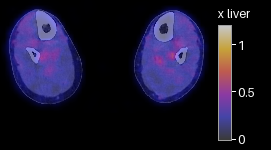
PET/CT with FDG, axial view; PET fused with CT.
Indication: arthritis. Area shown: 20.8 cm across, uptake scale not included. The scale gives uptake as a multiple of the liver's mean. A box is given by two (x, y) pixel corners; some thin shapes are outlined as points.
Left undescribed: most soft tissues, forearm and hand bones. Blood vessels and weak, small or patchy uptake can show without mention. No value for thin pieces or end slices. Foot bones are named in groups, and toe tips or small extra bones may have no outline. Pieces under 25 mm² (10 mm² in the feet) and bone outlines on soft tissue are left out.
The slice passes through the lower legs.
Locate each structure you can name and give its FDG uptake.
[{"structure": "left fibula", "location": "(176, 47)-(187, 64)"}, {"structure": "right fibula", "location": "(27, 47)-(40, 62)"}, {"structure": "left tibia", "location": "(155, 11)-(173, 42)", "uptake": "about 0.1 x liver"}, {"structure": "right tibia", "location": "(36, 10)-(55, 41)", "uptake": "about 0.1 x liver"}]